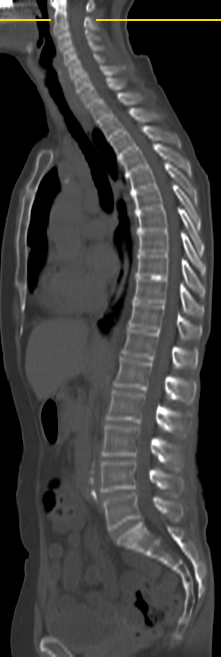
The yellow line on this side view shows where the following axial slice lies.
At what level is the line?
The line crosses the C2 vertebral body.
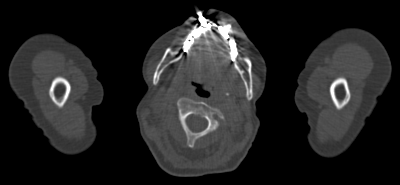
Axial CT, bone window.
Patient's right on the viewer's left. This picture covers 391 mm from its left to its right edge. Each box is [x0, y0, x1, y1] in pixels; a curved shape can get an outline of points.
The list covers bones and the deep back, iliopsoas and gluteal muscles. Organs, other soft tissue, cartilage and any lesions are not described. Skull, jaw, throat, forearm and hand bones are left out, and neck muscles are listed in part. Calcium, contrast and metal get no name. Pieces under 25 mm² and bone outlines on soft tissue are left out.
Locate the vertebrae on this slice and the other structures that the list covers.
The C2 vertebra is at [177, 98, 224, 147]. Left humerus at [330, 76, 350, 110]. Right humerus at [49, 75, 70, 108].